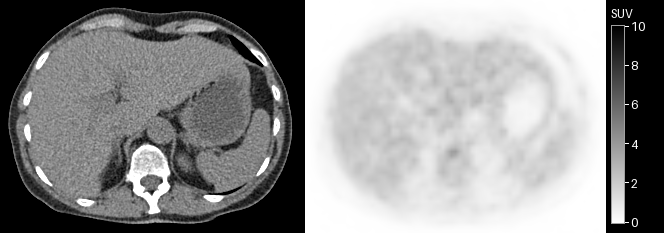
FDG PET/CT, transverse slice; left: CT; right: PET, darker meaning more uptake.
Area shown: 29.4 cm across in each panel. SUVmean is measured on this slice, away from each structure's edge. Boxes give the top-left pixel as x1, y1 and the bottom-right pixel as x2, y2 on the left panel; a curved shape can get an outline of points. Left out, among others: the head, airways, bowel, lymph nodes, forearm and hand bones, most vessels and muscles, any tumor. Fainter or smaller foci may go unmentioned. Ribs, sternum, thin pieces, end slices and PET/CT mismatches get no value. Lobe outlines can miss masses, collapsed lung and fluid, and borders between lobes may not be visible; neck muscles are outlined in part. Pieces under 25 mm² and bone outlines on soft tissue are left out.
Abdominal level.
Right adrenal gland: x1=112 y1=138 x2=122 y2=163. Left kidney at x1=177 y1=155 x2=191 y2=170. Liver, x1=29 y1=31 x2=247 y2=197, SUVmean 2.1. Left lower lobe at x1=243 y1=51 x2=256 y2=60. Left upper lobe at x1=232 y1=38 x2=248 y2=52. The spleen is at x1=197 y1=108 x2=270 y2=191, SUVmean 1.8, similar to the liver. Stomach x1=181 y1=68 x2=251 y2=146: SUVmean 1.1, below the liver. Aorta, x1=146 y1=119 x2=174 y2=143, SUVmean 1.4, below the liver. Inferior vena cava at x1=112 y1=122 x2=131 y2=137. The portal and splenic vein is at x1=100 y1=95 x2=114 y2=104. Left deep back muscles x1=161 y1=188 x2=208 y2=212: SUVmean 0.7. Right deep back muscles, x1=98 y1=192 x2=146 y2=214, SUVmean 0.9. The vertebrae (parts of two levels) are at x1=131 y1=145 x2=170 y2=191 and x1=138 y1=188 x2=166 y2=212, SUVmean 2.3. Right ribs at x1=37 y1=53 x2=48 y2=67 and x1=24 y1=91 x2=31 y2=104 and x1=24 y1=124 x2=29 y2=140 and x1=35 y1=165 x2=51 y2=184 and x1=77 y1=199 x2=91 y2=204. The left ribs are at x1=251 y1=50 x2=265 y2=64 and x1=272 y1=85 x2=279 y2=98 and x1=274 y1=118 x2=279 y2=134 and x1=257 y1=158 x2=268 y2=174 and x1=204 y1=196 x2=222 y2=201.